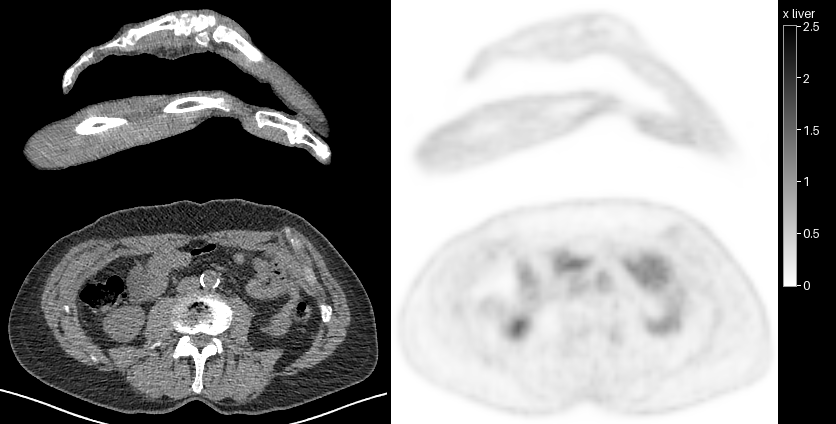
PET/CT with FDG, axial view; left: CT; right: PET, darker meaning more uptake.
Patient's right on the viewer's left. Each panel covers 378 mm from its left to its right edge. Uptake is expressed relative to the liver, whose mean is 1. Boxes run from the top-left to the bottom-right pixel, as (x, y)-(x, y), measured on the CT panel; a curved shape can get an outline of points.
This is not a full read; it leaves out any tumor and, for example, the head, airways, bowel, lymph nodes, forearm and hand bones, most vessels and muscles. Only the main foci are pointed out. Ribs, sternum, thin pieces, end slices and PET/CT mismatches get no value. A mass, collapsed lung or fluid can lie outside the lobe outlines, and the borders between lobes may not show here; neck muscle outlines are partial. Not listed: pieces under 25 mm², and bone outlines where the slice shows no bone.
The slice passes through the abdomen.
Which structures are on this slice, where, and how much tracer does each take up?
Right kidney at (102, 306)-(144, 342). The aorta is at (201, 271)-(220, 288), about 0.7 x liver. IVC (178, 277)-(198, 293): about 0.6 x liver. Left paraspinal muscles, (206, 353)-(265, 399), about 0.2 x liver. The right paraspinal muscles are at (129, 355)-(191, 395), about 0.2 x liver. The left psoas muscle is at (232, 299)-(250, 342), about 0.2 x liver. Right psoas muscle, (144, 298)-(173, 340), about 0.1 x liver. Vertebrae (parts of two levels): (180, 299)-(231, 334) and (174, 336)-(188, 357) and (214, 340)-(222, 351) and outline (186, 344) (196, 347) (198, 353) (202, 352) (204, 347) (216, 347) (216, 352) (207, 355) (203, 361) (200, 391) (194, 391) (192, 388) (197, 367) (193, 355) (183, 354). The left rib is at (321, 306)-(331, 322).